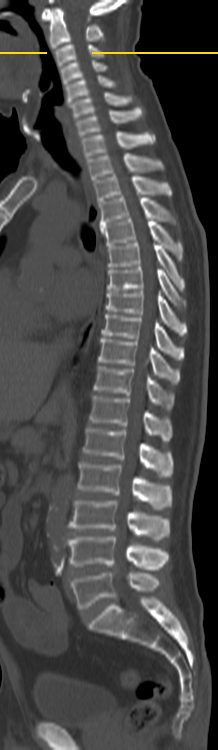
Sagittal CT along the spine; the yellow line, broken over the vertebra, marks the level of the next picture.
Level: C3.
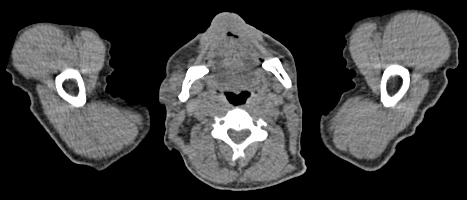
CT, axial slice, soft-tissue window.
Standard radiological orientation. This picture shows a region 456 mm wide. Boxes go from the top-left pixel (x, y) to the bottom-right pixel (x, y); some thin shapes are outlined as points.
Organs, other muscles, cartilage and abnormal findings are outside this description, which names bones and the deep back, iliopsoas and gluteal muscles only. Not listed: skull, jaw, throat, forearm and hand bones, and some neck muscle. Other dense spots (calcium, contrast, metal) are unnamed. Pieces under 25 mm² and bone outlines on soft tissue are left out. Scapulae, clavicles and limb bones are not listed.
The C3 vertebra is at (213, 110) to (266, 159).